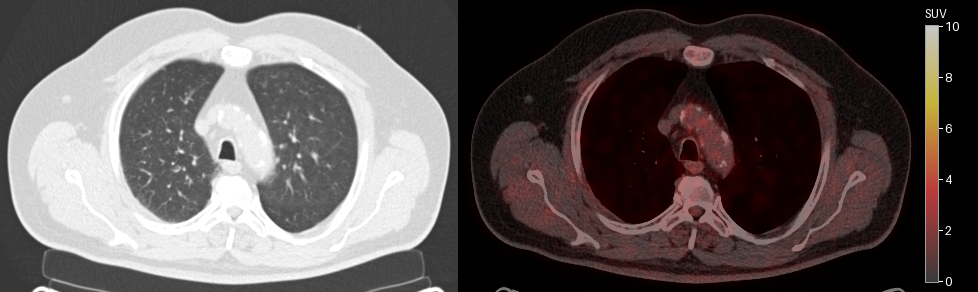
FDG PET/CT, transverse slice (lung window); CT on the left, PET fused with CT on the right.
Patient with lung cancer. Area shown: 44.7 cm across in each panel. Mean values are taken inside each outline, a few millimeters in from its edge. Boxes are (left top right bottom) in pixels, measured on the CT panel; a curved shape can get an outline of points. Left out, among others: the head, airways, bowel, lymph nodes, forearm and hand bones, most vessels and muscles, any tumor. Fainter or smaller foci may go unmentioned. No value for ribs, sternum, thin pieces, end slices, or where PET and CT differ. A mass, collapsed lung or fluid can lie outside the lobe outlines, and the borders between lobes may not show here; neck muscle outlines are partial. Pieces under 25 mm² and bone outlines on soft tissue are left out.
The slice passes through the chest.
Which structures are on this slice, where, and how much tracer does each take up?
Lower lobe of the left lung, (261 200 337 232), mean SUV 0.4. Upper lobe of the left lung (247 63 357 204): mean SUV 0.5. The upper lobe of the right lung is at (119 59 223 222), mean SUV 0.5. Aorta at (224 107 269 167). Left paraspinal muscles (236 227 269 253): mean SUV 0.9. Right paraspinal muscles, (193 225 226 249), mean SUV 0.9. The left scapula is at outline 394,171 399,172 403,177 384,191 377,211 364,224 352,230 338,249 332,250 332,246 339,243 349,229 361,224 374,211 380,192 388,176. The right scapula is at outline 67,170 79,173 89,205 116,229 129,236 136,243 135,247 128,242 110,243 114,239 114,231 85,204 80,187 67,180, mean SUV 1.0. Sternum: (222 45 250 65). The vertebrae (parts of two levels) are at (218 177 249 198) and outline 224,202 231,203 224,208 229,219 221,219 209,229 202,230 202,222 220,210 and outline 241,203 249,205 249,212 263,225 266,235 259,235 244,219 238,221 238,217 244,212 244,208 239,206 and (227 228 234 247), mean SUV 1.1. Right ribs: outline 141,74 124,103 118,122 116,173 110,155 111,114 125,88 and outline 214,194 218,200 216,208 196,229 158,232 145,226 138,216 161,225 177,225 208,207. Left ribs at (302 59 343 90) and outline 364,147 366,162 360,189 346,215 331,232 301,244 268,233 252,210 255,198 274,225 293,239 311,239 328,230 349,196.